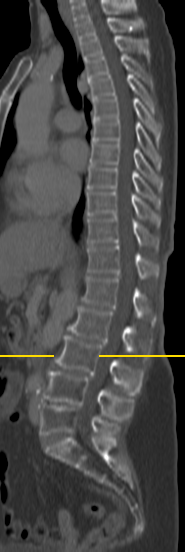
The yellow line on this side view shows where the following axial slice lies.
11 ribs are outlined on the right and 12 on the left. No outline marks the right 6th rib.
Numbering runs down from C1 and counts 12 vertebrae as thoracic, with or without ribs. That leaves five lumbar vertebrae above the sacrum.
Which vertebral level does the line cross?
The line crosses the L3 vertebral body.
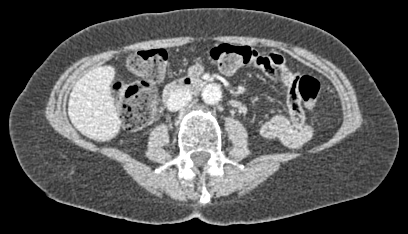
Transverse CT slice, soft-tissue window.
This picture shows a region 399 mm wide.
Tissue areas on this L3 slice:
Skeletal muscle: 99 cm², mean density 41 HU
Subcutaneous fat: 276 cm²
Visceral fat: 100 cm²